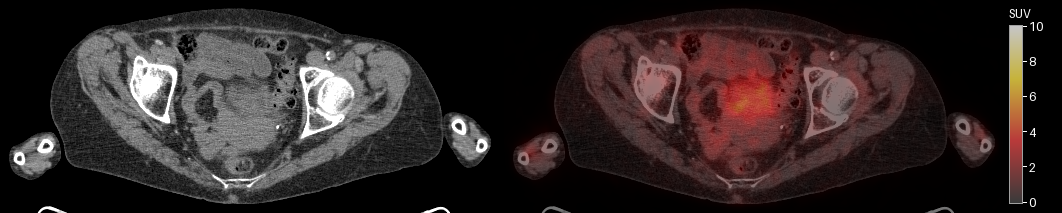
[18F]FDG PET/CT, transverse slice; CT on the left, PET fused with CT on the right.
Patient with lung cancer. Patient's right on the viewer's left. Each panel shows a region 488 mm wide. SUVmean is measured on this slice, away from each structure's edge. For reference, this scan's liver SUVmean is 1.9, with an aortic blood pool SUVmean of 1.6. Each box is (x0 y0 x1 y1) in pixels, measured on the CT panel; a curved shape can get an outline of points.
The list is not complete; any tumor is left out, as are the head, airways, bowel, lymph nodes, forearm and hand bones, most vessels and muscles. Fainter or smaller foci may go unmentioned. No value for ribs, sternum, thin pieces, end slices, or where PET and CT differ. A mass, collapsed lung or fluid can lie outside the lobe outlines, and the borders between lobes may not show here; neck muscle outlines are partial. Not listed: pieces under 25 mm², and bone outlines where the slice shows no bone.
The slice passes through the pelvis.
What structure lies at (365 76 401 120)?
Left gluteus medius, SUVmean 0.7.
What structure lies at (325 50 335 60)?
Left external iliac or femoral artery.
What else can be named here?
Left ilium and acetabulum: (299 67 344 138); SUVmean 0.9
Left iliopsoas: (328 52 357 71); SUVmean 1.1
Right external iliac or femoral artery: (151 45 160 49)
Left gluteus minimus: outline 371,70 377,70 381,76 377,94 363,112 353,115 367,91; SUVmean 0.9
Right ilium and acetabulum: (130 55 177 123); SUVmean 1.2
Left gluteus maximus: outline 388,118 389,121 378,131 361,138 337,157 314,164 284,180 271,181 268,178 279,165 323,144 347,128 359,122; SUVmean 0.6
Right gluteus minimus: outline 110,53 118,56 121,77 140,109 124,100 105,75 105,62; SUVmean 0.8
Coccyx or lowest sacrum: (219 176 260 188)
Right iliopsoas: (124 38 169 63); SUVmean 1.1
Urinary bladder: (226 91 262 115); peak SUV 5.0 in this picture
Right gluteus medius: (81 52 123 109); SUVmean 0.8
Right gluteus maximus: outline 97,105 129,116 151,138 185,161 197,165 209,181 198,183 142,154 114,131; SUVmean 0.6
Right external iliac or femoral vein: (161 48 173 61)
Left femur: (316 75 354 113); SUVmean 0.6
Left external iliac or femoral vein: (307 50 323 64)